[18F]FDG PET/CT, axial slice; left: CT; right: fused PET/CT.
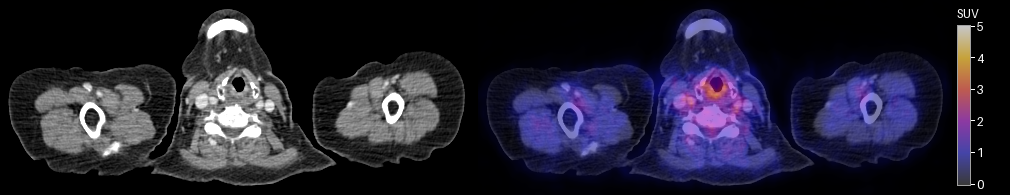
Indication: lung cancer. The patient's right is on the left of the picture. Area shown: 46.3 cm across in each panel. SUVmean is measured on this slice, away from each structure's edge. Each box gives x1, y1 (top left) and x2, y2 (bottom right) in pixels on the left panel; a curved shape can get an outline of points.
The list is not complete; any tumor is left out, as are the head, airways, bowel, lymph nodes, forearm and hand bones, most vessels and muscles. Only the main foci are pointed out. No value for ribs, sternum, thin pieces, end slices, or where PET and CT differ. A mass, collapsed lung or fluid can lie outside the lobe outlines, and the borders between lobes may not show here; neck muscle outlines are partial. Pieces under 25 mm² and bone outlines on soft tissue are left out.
Level of the middle cervical spine.
On this slice:
Left paraspinal muscles (part): x1=239 y1=141 x2=263 y2=160; mean SUV 1.3
Right paraspinal muscles (part): x1=205 y1=147 x2=223 y2=157
Left humerus: x1=382 y1=93 x2=403 y2=124; mean SUV 0.8
Right humerus: x1=80 y1=102 x2=105 y2=138; mean SUV 0.8
Right scapula: x1=104 y1=143 x2=118 y2=155
Cervical vertebrae (parts of two levels): x1=207 y1=106 x2=261 y2=126 and x1=205 y1=122 x2=220 y2=131 and x1=242 y1=125 x2=260 y2=134 and x1=206 y1=128 x2=222 y2=134; mean SUV 1.8